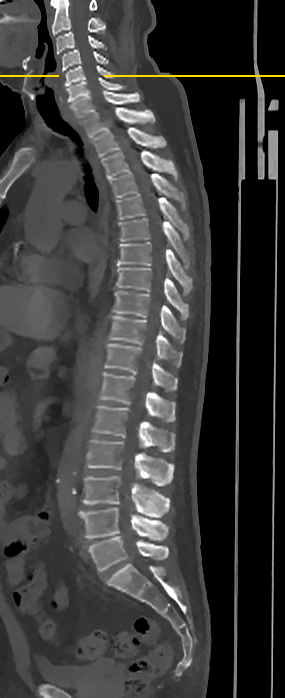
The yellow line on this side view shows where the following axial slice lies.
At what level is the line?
The line crosses the C5 vertebral body.
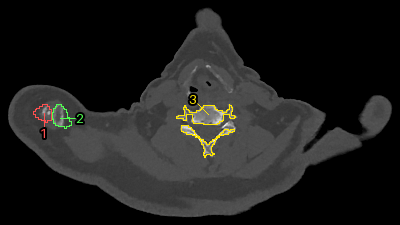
Transverse CT slice, bone window.
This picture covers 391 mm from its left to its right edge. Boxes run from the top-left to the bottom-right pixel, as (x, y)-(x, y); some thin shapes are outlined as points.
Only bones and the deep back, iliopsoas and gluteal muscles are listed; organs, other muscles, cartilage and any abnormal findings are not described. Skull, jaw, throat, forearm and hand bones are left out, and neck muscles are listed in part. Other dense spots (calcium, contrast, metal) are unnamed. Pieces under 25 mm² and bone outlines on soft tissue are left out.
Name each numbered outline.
1: right scapula
2: right clavicle
3: C5
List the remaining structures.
Part of C6: (223, 121)-(234, 128)
Left paraspinal muscles (part): (221, 152)-(229, 160)